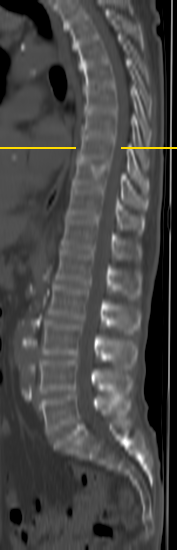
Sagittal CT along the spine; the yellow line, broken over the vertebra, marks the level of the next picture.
The slice is at T9.
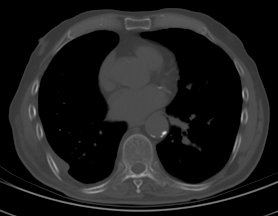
Transverse CT slice, bone window.
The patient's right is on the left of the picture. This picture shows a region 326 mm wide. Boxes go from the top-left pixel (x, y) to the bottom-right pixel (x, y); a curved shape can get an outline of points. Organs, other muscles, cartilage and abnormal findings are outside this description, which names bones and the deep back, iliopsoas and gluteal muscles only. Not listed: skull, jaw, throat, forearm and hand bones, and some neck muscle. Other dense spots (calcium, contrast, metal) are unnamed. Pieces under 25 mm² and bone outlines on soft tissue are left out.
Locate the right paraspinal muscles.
At (111, 182) to (134, 195).
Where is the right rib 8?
At (47, 154) to (60, 180).
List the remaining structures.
Left rib 6: (242, 88) to (247, 101)
T9: (113, 134) to (164, 187)
Right rib 9: (83, 179) to (113, 193) and (116, 163) to (122, 176)
Left rib 8: (231, 135) to (240, 161)
Right rib 6: (29, 105) to (35, 119)
Part of T8: (133, 179) to (142, 187)
Left rib 7: (241, 110) to (247, 124)
Left paraspinal muscles: (142, 181) to (173, 194)
Left rib 4: (203, 30) to (213, 40)
Left rib 9: (166, 179) to (208, 190) and (154, 162) to (157, 172)
Right rib 7: (36, 124) to (42, 140)
Right rib 4: (54, 33) to (71, 52)
Right rib 5: (31, 80) to (38, 95)
Sternum: (124, 17) to (151, 29)
Left rib 5: (235, 62) to (243, 75)